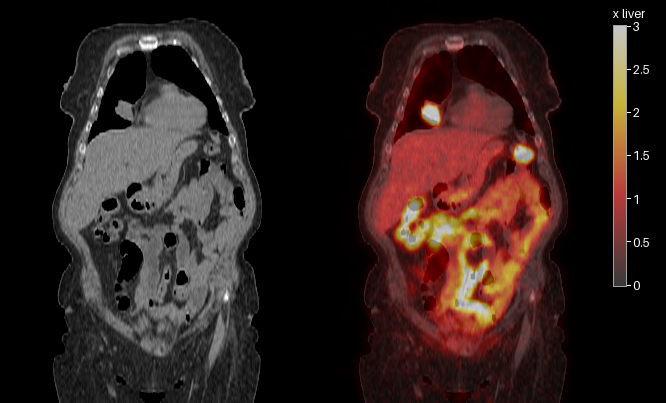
18F-FDG PET/CT, coronal reformat; left: CT; right: fused PET/CT.
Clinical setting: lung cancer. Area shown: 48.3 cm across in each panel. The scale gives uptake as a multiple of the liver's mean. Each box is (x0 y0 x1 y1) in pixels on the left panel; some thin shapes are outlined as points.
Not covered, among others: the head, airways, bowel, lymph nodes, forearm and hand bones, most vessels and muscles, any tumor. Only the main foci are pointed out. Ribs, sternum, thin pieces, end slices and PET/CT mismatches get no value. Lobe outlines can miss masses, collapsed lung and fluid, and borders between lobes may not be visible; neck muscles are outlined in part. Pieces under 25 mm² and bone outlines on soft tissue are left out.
The plane lies in the front part of the trunk.
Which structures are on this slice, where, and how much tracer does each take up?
Anatomy and uptake:
- Liver: (66 128 188 230); here 0.9 times the whole liver's mean
- Middle lobe of the right lung: outline 116,91 141,91 141,93 133,102 130,102 129,99 117,99 113,103 113,115 121,127 106,127 105,130 99,130 94,136 90,136 91,128 97,124 97,119 99,118 104,94 115,94; about 0.3 x liver
- Upper lobe of the left lung: outline 159,47 180,47 189,56 197,71 200,72 208,84 210,93 215,97 226,133 225,130 219,130 218,127 211,127 209,106 206,105 203,99 196,96 192,90 186,90 186,87 181,86 176,80 170,80 169,77 163,77 162,74 157,74 154,71 152,53 154,50 158,50; about 0.2 x liver
- Upper lobe of the right lung: (106 53 145 93); about 0.3 x liver
- Stomach with its contents: outline 184,141 195,141 197,146 195,152 187,155 183,159 182,165 179,166 179,174 169,199 166,199 160,208 155,208 154,211 133,211 128,205 130,197 138,194 139,191 152,190 157,172 163,162; about 1.1 x liver; within 1 cm of its outline or inside it: up to 2.6 x liver
- Heart muscle: (180 97 207 127)
- Left ventricle: (187 103 202 121); about 0.5 x liver
- Right ventricle: (146 84 195 130); about 0.6 x liver
- Sternum: (139 34 157 49)
- Right ribs: (97 87 102 96) and (92 106 96 111) and (86 122 91 130) and (80 144 85 149)
- Left ribs: (192 59 197 68) and (205 78 209 83) and (216 97 221 105) and (223 112 228 121) and (229 137 234 143)
Focal uptake in the chest, right of the midline, next to the middle lobe of the right lung, at (115 103 135 124): peak above the display maximum of 3 x liver.
There is also increased uptake at (208 147 227 161), (157 234 168 246), (156 209 170 218) and (180 284 194 293) (brightest of these: peak above the display maximum of 3 x liver), outside the named organs. Uptake is also increased at (91 200 156 249) and (147 253 185 321) (brightest of these: peak above the display maximum of 3 x liver).